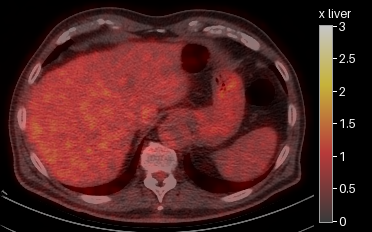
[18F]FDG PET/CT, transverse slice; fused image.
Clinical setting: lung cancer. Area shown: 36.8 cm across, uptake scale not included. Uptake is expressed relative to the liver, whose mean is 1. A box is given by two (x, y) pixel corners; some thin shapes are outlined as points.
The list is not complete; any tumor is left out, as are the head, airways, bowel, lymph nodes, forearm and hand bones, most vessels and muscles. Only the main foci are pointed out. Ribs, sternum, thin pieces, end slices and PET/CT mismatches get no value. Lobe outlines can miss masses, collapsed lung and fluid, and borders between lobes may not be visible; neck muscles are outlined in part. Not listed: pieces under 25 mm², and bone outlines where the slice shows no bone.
Lower chest and upper abdomen.
[{"structure": "liver", "location": "(28, 43)-(188, 185)", "uptake": "mean uptake on this slice 1.0 times the whole liver's mean"}, {"structure": "left lower lobe", "location": "outline (186, 156) (199, 173) (226, 182) (252, 182) (266, 174) (248, 187) (222, 192) (211, 191) (200, 186) (186, 172) and (272, 66)-(284, 86)"}, {"structure": "right lower lobe", "location": "outline (140, 145) (132, 176) (117, 190) (106, 194) (86, 194) (69, 187) (97, 187) (119, 178) (129, 169)"}, {"structure": "right middle lobe", "location": "(45, 41)-(70, 62)"}, {"structure": "spleen", "location": "(211, 127)-(275, 179)", "uptake": "mean uptake 0.7 times the liver's"}, {"structure": "stomach", "location": "(172, 42)-(246, 145)", "uptake": "mean uptake 0.8 times the liver's"}, {"structure": "aorta", "location": "(158, 122)-(188, 149)", "uptake": "mean uptake 0.7 times the liver's"}, {"structure": "inferior vena cava", "location": "(130, 118)-(144, 130)"}, {"structure": "left deep back muscles", "location": "(165, 188)-(211, 209)", "uptake": "mean uptake 0.3 times the liver's"}, {"structure": "right deep back muscles", "location": "(115, 189)-(155, 208)", "uptake": "mean uptake 0.3 times the liver's"}, {"structure": "vertebrae (parts of two levels)", "location": "(142, 143)-(175, 182) and (164, 175)-(174, 182) and (145, 182)-(174, 200)"}, {"structure": "right ribs", "location": "(28, 64)-(39, 83) and (18, 109)-(24, 129) and (31, 154)-(47, 176) and (82, 196)-(110, 202)"}, {"structure": "left ribs", "location": "(253, 44)-(258, 49) and (276, 62)-(288, 81) and (288, 106)-(295, 125) and (275, 147)-(287, 168) and (221, 189)-(250, 201)"}]